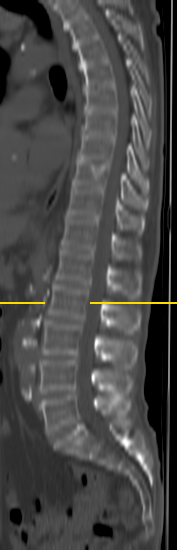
Sagittal CT along the spine; the yellow line, broken over the vertebra, marks the level of the next picture.
The line crosses the L2 vertebral body.
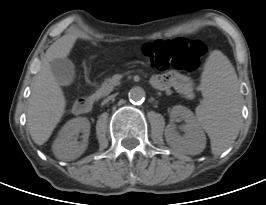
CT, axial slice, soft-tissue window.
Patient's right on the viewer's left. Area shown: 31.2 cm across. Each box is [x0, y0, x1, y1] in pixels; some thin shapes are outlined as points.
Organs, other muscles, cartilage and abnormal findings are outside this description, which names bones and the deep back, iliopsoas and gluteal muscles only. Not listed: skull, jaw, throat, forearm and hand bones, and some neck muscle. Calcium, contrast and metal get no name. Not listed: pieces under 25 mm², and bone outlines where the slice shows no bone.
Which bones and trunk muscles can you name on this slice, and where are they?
Labeled structures:
- L2 vertebra: [95, 106, 168, 160]
- Left 9th rib: [240, 83, 248, 94]
- Left 10th rib: [243, 107, 247, 117]
- Left 11th rib: [221, 148, 231, 156]
- Right 9th rib: [24, 87, 29, 97]
- Right 10th rib: [20, 114, 24, 124]
- Right 11th rib: [37, 151, 45, 159]
- Left deep back muscles: [136, 155, 189, 183]
- Right deep back muscles: [70, 160, 127, 186]
- Left psoas: [148, 112, 162, 142]
- Right psoas: [96, 116, 107, 147]